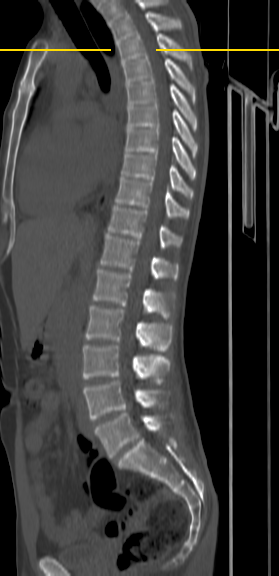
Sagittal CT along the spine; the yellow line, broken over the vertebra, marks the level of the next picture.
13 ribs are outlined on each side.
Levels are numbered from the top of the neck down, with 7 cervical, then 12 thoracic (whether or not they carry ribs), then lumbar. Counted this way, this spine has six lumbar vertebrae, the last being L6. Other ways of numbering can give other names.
The slice is at T5.
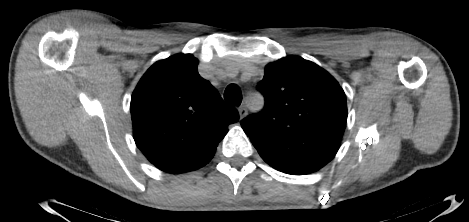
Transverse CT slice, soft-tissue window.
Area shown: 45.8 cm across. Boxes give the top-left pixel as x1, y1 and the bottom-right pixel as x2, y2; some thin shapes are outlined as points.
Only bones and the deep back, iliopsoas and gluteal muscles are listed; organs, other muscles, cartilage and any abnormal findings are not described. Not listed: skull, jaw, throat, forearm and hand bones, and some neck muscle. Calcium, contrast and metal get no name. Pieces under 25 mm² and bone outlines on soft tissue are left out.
T5 vertebra at x1=223 y1=126 x2=251 y2=156 and x1=217 y1=166 x2=253 y2=190. Part of T6: x1=244 y1=163 x2=253 y2=169 and x1=219 y1=164 x2=228 y2=168. Left 2nd rib: x1=303 y1=55 x2=320 y2=65. Left 3rd rib: x1=343 y1=84 x2=352 y2=99. Left 4th rib at x1=347 y1=111 x2=353 y2=129. The left 5th rib is at x1=335 y1=143 x2=347 y2=161. Left 6th rib: outline 259,164 288,175 318,177 308,183 282,181 272,177. Right 2nd rib: x1=150 y1=53 x2=167 y2=63. Right 3rd rib: x1=123 y1=95 x2=129 y2=113. Right 4th rib at x1=127 y1=136 x2=135 y2=153. Right 5th rib: x1=143 y1=166 x2=160 y2=179. Sternum at x1=210 y1=34 x2=261 y2=56. Right clavicle at x1=200 y1=43 x2=213 y2=61. The left humerus is at x1=398 y1=56 x2=426 y2=87. Right humerus at x1=38 y1=28 x2=78 y2=70. The left scapula is at x1=356 y1=124 x2=376 y2=150 and x1=321 y1=194 x2=327 y2=202. The right scapula is at outline 81,92 98,101 110,143 129,173 143,186 142,189 129,177 111,150 101,121 87,111 80,99. The left deep back muscles are at x1=242 y1=175 x2=275 y2=196. Right deep back muscles: x1=198 y1=173 x2=231 y2=196.